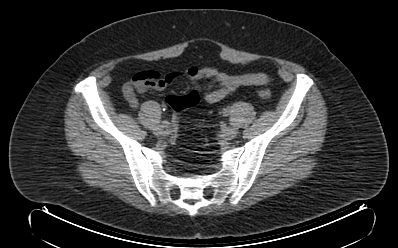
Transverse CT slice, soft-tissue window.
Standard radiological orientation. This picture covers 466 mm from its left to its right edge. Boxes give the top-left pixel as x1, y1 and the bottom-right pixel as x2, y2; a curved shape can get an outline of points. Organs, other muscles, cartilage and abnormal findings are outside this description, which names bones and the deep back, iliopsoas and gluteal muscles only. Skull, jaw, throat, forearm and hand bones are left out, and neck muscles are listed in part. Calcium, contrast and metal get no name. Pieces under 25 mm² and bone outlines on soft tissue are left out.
The slice passes through the pelvis.
Left iliac bone: outline 300,74 307,76 312,84 304,94 291,122 267,143 249,188 236,203 232,203 230,200 239,182 237,170 242,148 268,131 279,120 294,96 297,76. Right iliac bone: outline 88,77 94,78 97,96 110,121 140,145 147,165 147,181 153,204 136,186 122,145 96,122 86,99 75,90 77,84. Sacrum at outline 145,148 158,154 161,168 166,174 181,179 196,179 199,176 215,174 223,167 224,153 238,148 242,151 236,164 237,177 232,190 219,204 208,203 190,214 186,208 173,202 181,195 177,184 168,188 171,200 166,202 160,200 157,192 150,186 149,163 142,150. The left paraspinal muscles are at x1=205 y1=207 x2=215 y2=211. Right paraspinal muscles: x1=163 y1=203 x2=185 y2=212. The left gluteus maximus is at outline 301,160 311,163 306,175 256,203 244,203 260,181. The right gluteus maximus is at outline 83,163 92,164 124,181 144,200 146,207 135,206 110,190 85,179 79,172 79,166. Left gluteus medius: outline 313,97 322,102 324,109 323,131 318,144 313,149 262,172 262,163 274,146 303,123 308,104. The right gluteus medius is at x1=64 y1=113 x2=129 y2=176. Left gluteus minimus: x1=277 y1=108 x2=303 y2=137. The right gluteus minimus is at outline 78,99 81,99 90,116 111,136 113,142 87,125. Left iliopsoas muscle: outline 292,84 295,94 290,105 280,119 261,134 249,138 241,128 229,123 227,113 233,104 250,105 254,117 258,119 277,105. Right iliopsoas muscle: x1=104 y1=101 x2=161 y2=139.